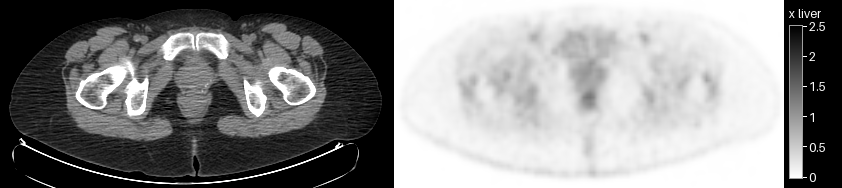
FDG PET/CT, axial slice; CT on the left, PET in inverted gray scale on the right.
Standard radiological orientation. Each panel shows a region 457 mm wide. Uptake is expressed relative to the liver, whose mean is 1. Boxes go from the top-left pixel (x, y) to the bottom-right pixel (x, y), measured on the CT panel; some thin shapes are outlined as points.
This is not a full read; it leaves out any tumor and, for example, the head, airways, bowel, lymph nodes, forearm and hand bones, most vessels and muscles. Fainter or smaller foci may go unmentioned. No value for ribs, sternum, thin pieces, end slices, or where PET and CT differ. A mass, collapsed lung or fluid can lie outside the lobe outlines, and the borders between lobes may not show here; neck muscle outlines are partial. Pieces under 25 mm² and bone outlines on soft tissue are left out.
The slice passes through the pelvis.
| Structure | Location | Uptake |
|---|---|---|
| urinary bladder | (184, 51) to (198, 60) | - |
| left femoral artery | (250, 34) to (255, 39) | - |
| right femoral artery | (133, 35) to (140, 40) | - |
| left femoral vein | (243, 35) to (249, 41) | - |
| right femoral vein | (141, 36) to (147, 42) | - |
| left gluteus maximus | (220, 105) to (316, 136) | mean uptake 0.3 times the liver's |
| right gluteus maximus | (73, 108) to (169, 140) | mean uptake 0.3 times the liver's |
| left iliopsoas | (264, 41) to (289, 62) | mean uptake 0.3 times the liver's |
| right iliopsoas | (102, 39) to (129, 59) | mean uptake 0.3 times the liver's |
| left pubic bone | (196, 33) to (227, 58) | mean uptake 0.6 times the liver's |
| left ischium | (244, 80) to (265, 116) | mean uptake 0.6 times the liver's |
| right ischium | (126, 79) to (147, 115) | mean uptake 0.7 times the liver's |
| right pubic bone | (161, 33) to (193, 59) | mean uptake 0.7 times the liver's |
| left femur | (268, 65) to (315, 104) | mean uptake 0.4 times the liver's |
| right femur | (76, 59) to (135, 108) | mean uptake 0.5 times the liver's |